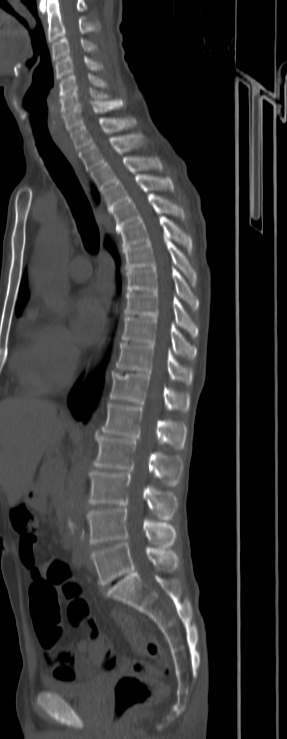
Sagittal CT following the curve of the spine, bone window.
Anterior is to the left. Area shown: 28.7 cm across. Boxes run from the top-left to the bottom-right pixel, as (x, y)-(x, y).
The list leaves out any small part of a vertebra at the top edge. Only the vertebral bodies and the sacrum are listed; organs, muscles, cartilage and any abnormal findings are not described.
C2 at (47, 0)-(64, 41) (cut by the top edge). C3 at (53, 40)-(68, 57). The C4 vertebra is at (56, 59)-(72, 75). The C5 vertebra is at (60, 77)-(76, 94). C6: (61, 96)-(78, 110). C7: (64, 110)-(82, 126). T1 at (71, 129)-(90, 147). The T2 vertebra is at (81, 147)-(102, 167). The T3 vertebra is at (92, 167)-(114, 185). T4: (103, 184)-(126, 205). T5 at (112, 202)-(138, 226). T6 at (121, 224)-(147, 245). T7: (125, 245)-(154, 267). The T8 vertebra is at (128, 270)-(157, 291). T9: (127, 295)-(157, 317). T10: (124, 318)-(155, 342). T11 at (118, 346)-(152, 370). The T12 vertebra is at (111, 374)-(148, 402). L1 at (104, 405)-(142, 436). L2 at (96, 438)-(135, 468). The L3 vertebra is at (91, 472)-(129, 503). L4 at (88, 509)-(127, 541). L5: (93, 543)-(133, 583). Sacrum and coccyx: (106, 570)-(199, 727).